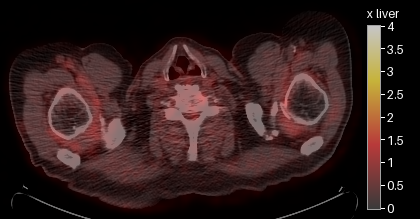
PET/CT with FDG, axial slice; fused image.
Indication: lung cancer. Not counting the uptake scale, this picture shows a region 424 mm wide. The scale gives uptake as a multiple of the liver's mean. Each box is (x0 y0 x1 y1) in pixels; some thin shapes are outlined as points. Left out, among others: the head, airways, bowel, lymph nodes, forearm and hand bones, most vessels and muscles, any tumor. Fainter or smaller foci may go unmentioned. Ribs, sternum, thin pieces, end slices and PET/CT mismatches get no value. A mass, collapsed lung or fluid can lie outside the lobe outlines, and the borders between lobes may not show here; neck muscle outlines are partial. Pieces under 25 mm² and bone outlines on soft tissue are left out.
The slice passes through the lower neck.
Left deep back muscles (part), (200 123 221 156), mean uptake 0.5 times the liver's. Right deep back muscles (part), (159 125 184 155), mean uptake 0.5 times the liver's. Left clavicle (247 104 278 138): mean uptake 0.2 times the liver's. The right clavicle is at (94 119 123 148), mean uptake 0.4 times the liver's. Left humerus, (280 73 327 125), mean uptake 0.3 times the liver's. Right humerus (48 87 92 139): mean uptake 0.3 times the liver's. Left scapula, outline 275,103 277,107 276,121 278,122 284,117 296,125 296,128 271,132 272,123 269,116 and (301 136 322 154), mean uptake 0.2 times the liver's. The right scapula is at (58 149 78 167) and (83 127 105 142), mean uptake 0.3 times the liver's. The cervical vertebrae (parts of two levels) are at (163 85 218 111) and outline 206,106 223,107 225,110 204,117 196,134 196,156 189,159 190,138 186,126 181,120 167,118 164,110 172,108 180,112 187,121 195,121, mean uptake 0.7 times the liver's.